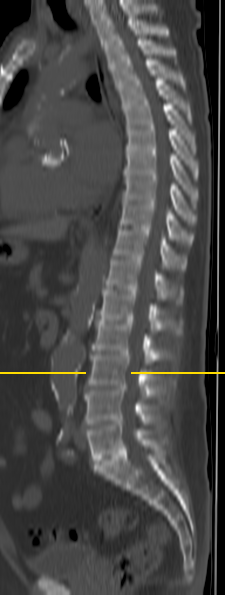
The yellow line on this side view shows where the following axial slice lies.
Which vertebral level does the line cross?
Level: L3.
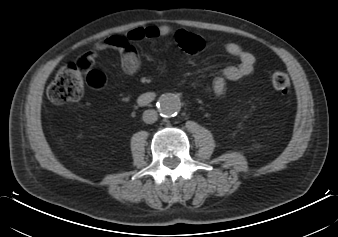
Transverse CT slice, soft-tissue window.
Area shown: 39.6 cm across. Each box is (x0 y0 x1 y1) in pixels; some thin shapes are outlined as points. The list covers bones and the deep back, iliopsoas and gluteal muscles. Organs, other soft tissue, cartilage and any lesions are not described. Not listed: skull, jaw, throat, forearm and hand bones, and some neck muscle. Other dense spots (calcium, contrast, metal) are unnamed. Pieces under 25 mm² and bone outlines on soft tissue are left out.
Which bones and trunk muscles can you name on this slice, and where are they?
Labeled structures:
Part of L2: (178 171 185 176)
L3 vertebra: (132 128 211 182)
Left deep back muscles: (179 167 235 205)
Right deep back muscles: (113 178 171 207)
Left psoas: (188 123 212 159)
Right psoas: (131 132 146 165)